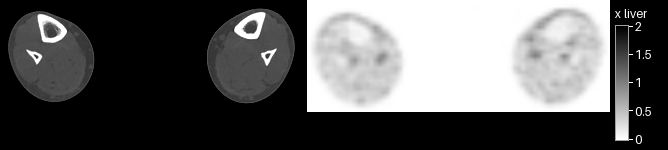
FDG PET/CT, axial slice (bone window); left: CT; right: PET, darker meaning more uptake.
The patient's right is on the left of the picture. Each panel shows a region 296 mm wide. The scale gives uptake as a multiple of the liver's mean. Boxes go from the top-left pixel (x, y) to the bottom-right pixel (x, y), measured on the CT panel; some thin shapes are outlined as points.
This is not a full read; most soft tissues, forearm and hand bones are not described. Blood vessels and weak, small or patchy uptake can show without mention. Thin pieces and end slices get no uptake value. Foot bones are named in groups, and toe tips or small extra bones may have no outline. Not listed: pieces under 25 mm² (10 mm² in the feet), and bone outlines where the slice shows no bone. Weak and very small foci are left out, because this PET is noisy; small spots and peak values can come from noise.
Lower legs.
The left fibula is at (261, 49) to (276, 65). Right fibula at (26, 49) to (42, 63). Left tibia, (234, 11) to (265, 40), mean uptake 0.2 times the liver's. Right tibia, (37, 12) to (67, 43), mean uptake 0.1 times the liver's.